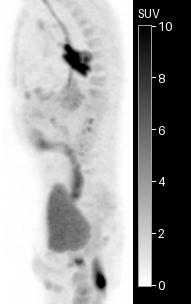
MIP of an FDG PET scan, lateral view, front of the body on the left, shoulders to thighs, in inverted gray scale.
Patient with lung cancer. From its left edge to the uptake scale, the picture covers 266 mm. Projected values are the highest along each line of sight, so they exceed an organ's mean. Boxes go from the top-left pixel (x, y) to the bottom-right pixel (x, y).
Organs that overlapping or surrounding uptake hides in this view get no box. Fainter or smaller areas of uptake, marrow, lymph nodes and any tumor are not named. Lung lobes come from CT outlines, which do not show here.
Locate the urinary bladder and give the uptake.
At (42, 180) to (94, 256); peak SUV 6.5 in this picture.
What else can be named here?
Kidney region: (64, 116) to (101, 163); peak SUV 5.1 in this picture
Increased uptake at the level of the pelvis covers (92, 258) to (107, 292) (peak over SUV 10, where the scale ends). Increased uptake at the level of the chest covers (41, 0) to (94, 90) (peak over SUV 10, where the scale ends). Focal uptake at the level of the abdomen, at (37, 138) to (53, 150): peak SUV 6.0 in this picture. Focal uptake at the level of the region below the hip bones, at (80, 288) to (87, 295): peak SUV 4.5 in this picture. Focal uptake at the level of the chest, at (33, 86) to (54, 99): peak SUV 3.7 in this picture. A focus of increased uptake lies at the level of the chest, at (37, 20) to (44, 30); peak SUV 3.3 in this picture.
Further increased uptake at (68, 164) to (83, 202) and (73, 257) to (85, 267) (highest among them: peak SUV 7.4 in this picture) lies outside the named organs, though on this projection it may overlap them. There is also increased uptake at (70, 155) to (75, 166) on this projection (peak SUV 4.8 in this picture).